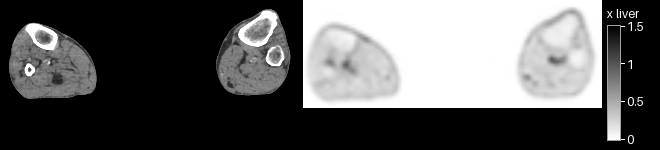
[18F]FDG PET/CT, axial view; CT on the left, PET in inverted gray scale on the right.
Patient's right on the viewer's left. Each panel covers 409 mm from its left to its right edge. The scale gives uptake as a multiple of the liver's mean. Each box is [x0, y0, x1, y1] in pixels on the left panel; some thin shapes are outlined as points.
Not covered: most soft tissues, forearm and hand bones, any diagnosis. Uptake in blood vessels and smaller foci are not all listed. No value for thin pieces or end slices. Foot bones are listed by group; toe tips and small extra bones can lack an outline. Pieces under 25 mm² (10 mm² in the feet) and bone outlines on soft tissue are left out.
Lower legs.
On this slice:
Left fibula: [265, 46, 284, 65]; mean uptake 0.1 times the liver's
Right fibula: [25, 63, 34, 75]
Left tibia: [238, 10, 276, 46]; mean uptake 0.1 times the liver's
Right tibia: [25, 23, 57, 49]; mean uptake 0.2 times the liver's